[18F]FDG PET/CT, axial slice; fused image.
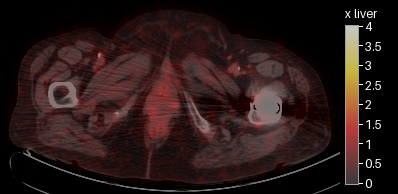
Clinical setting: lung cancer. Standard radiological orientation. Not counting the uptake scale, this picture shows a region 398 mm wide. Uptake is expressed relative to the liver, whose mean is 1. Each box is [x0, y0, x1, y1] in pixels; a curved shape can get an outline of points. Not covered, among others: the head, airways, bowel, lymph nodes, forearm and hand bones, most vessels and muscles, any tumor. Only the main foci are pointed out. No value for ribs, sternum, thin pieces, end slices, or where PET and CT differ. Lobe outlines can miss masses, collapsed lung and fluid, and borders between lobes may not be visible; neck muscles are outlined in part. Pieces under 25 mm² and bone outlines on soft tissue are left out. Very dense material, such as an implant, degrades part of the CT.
Pelvis.
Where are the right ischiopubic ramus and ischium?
At [114, 98, 134, 118].
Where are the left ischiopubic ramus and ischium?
Outline 185,92 200,116 208,123 208,133 202,132 196,126 187,105.
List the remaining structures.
Right gluteus maximus: [41, 116, 103, 154]; about 0.3 x liver
Left femur: [248, 96, 281, 124]; about 0.2 x liver
Right femur: [48, 81, 78, 107]; about 0.2 x liver
Left gluteus maximus: [195, 132, 287, 168]; about 0.2 x liver